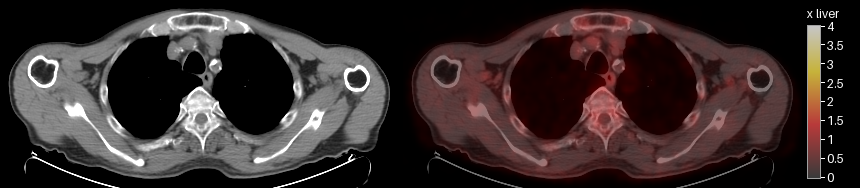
PET/CT with FDG, axial view; CT on the left, PET fused with CT on the right.
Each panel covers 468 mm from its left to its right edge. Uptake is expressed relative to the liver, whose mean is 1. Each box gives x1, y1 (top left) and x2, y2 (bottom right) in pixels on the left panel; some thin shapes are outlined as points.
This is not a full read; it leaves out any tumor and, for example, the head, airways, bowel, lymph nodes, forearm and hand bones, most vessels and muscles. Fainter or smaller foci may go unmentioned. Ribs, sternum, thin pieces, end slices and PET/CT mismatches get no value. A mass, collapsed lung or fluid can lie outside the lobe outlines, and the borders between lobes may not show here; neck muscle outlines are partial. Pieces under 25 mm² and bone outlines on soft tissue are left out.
Chest.
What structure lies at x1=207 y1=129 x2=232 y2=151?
Left deep back muscles, mean uptake 0.3 times the liver's.
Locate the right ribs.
At x1=101 y1=86 x2=107 y2=103 and x1=177 y1=104 x2=186 y2=120 and x1=106 y1=113 x2=123 y2=134 and x1=146 y1=146 x2=158 y2=147.
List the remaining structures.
Sternum: x1=171 y1=12 x2=227 y2=31
Left scapula: outline 316,109 323,111 319,124 299,134 281,157 255,161 257,157 271,156 280,151 305,126
Right scapula: outline 76,102 110,146 133,159 141,159 142,164 130,163 110,150 87,121 80,116 72,116 65,104 73,105
Left upper lobe: x1=213 y1=35 x2=292 y2=133; mean uptake 0.2 times the liver's
Vertebrae (parts of two levels): x1=186 y1=87 x2=213 y2=105 and x1=182 y1=106 x2=222 y2=147
Left ribs: x1=293 y1=82 x2=301 y2=97 and x1=213 y1=102 x2=224 y2=116 and x1=281 y1=111 x2=295 y2=128
Right upper lobe: x1=108 y1=37 x2=200 y2=137; mean uptake 0.3 times the liver's
Right humerus: x1=27 y1=55 x2=58 y2=87; mean uptake 0.2 times the liver's
Left humerus: x1=344 y1=65 x2=369 y2=91; mean uptake 0.2 times the liver's
Right deep back muscles: x1=174 y1=132 x2=199 y2=153; mean uptake 0.4 times the liver's